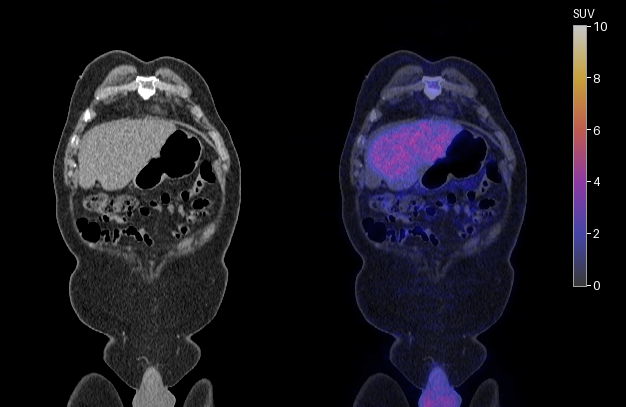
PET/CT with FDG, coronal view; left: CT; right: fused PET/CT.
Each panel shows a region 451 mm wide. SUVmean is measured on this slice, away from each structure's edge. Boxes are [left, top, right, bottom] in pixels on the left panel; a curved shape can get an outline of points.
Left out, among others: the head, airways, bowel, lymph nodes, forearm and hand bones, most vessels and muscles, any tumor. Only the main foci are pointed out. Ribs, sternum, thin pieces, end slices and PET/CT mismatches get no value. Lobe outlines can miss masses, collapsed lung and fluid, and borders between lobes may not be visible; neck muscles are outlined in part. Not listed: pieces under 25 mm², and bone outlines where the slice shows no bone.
The plane lies in the front part of the trunk.
The liver is at [78, 118, 175, 190], mean SUV 2.8. The stomach with its contents is at [132, 129, 202, 190], mean SUV 0.4. Right ventricle: [152, 105, 166, 113]. Sternum: [136, 77, 155, 98]. The right ribs are at [83, 111, 88, 121] and [71, 137, 73, 143].